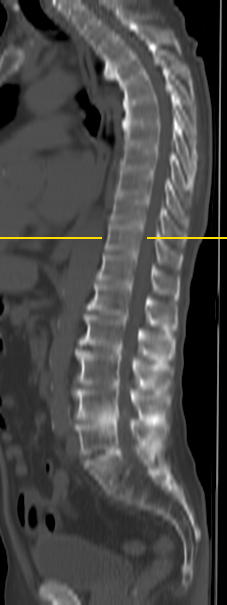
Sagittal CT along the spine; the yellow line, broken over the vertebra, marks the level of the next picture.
The line runs through the body of T11.
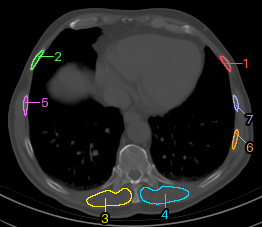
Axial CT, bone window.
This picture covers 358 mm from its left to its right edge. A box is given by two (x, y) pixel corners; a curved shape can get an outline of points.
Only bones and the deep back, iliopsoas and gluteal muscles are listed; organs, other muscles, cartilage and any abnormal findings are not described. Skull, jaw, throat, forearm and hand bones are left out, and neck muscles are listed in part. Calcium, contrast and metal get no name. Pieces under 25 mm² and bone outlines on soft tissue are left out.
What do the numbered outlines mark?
1: left 7th rib
2: right 7th rib
3: right deep back muscles
4: left deep back muscles
5: right 8th rib
6: left 9th rib
7: left 8th rib
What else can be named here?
Part of T10: (132, 186)-(139, 202)
T11 vertebra: (113, 145)-(158, 191)
Left 10th rib: (198, 171)-(221, 187)
Left 11th rib: (150, 165)-(172, 184)
Right 9th rib: (25, 138)-(32, 158)
Right 10th rib: (46, 179)-(67, 193)
Right 11th rib: (102, 168)-(118, 188)